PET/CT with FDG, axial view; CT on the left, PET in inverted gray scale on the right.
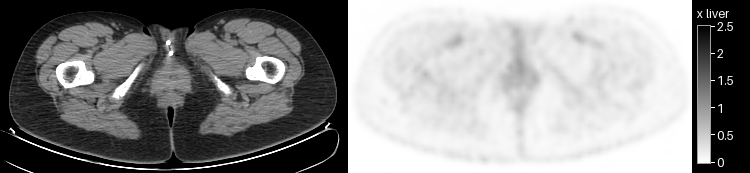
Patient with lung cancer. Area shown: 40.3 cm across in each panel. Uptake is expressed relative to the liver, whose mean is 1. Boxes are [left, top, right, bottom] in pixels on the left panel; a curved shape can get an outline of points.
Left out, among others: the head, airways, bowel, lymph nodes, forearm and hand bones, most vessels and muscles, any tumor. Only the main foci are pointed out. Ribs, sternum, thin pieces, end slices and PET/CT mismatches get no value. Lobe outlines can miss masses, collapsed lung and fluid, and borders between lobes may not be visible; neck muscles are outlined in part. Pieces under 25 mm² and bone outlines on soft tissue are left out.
Pelvis.
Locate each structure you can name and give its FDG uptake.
Outlined structures:
Left gluteus maximus: [203, 92, 289, 133]; mean uptake 0.2 times the liver's
Right gluteus maximus: [58, 100, 137, 136]; mean uptake 0.2 times the liver's
Left iliopsoas: [248, 51, 253, 56]
Left inferior pubic (ischiopubic) ramus and ischium: [214, 77, 230, 95]
Right inferior pubic (ischiopubic) ramus and ischium: outline 139,66 137,74 125,93 117,99 113,98 112,95 116,88 125,82
Left femur: [246, 56, 284, 83]; mean uptake 0.3 times the liver's
Right femur: [56, 60, 93, 87]; mean uptake 0.4 times the liver's